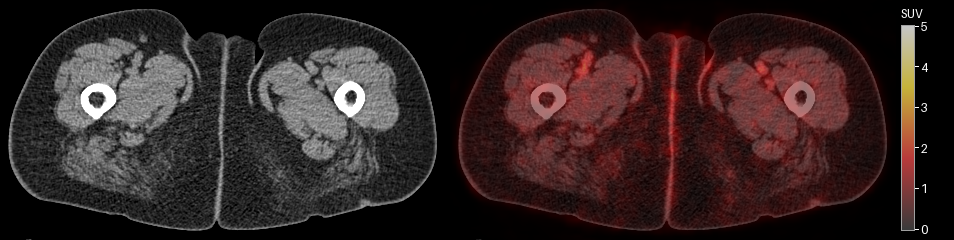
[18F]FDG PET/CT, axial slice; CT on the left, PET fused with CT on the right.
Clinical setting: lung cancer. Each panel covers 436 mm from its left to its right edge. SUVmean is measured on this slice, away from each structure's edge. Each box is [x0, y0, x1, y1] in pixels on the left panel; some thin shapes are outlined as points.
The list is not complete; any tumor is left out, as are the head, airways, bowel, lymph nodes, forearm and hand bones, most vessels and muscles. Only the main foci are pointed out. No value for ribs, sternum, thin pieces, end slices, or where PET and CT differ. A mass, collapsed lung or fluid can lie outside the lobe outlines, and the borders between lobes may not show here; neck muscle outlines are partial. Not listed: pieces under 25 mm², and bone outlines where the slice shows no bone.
Level of the upper thighs, below the pelvic bones.
The left gluteus maximus is at [338, 172, 349, 182]. The right gluteus maximus is at [67, 140, 147, 194], SUVmean about 0.6. Left femur, [334, 81, 364, 116], SUVmean about 0.7. The right femur is at [80, 83, 115, 118], SUVmean about 0.9.